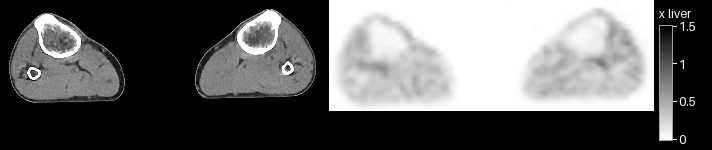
FDG PET/CT, transverse slice; left: CT; right: PET, darker meaning more uptake.
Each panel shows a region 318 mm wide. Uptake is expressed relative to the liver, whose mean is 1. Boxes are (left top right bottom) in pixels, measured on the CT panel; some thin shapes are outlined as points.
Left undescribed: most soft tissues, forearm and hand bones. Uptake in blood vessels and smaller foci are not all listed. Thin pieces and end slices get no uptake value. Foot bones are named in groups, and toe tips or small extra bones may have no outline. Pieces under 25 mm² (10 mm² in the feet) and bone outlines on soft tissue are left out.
Lower legs.
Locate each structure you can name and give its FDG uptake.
[{"structure": "left fibula", "location": "(281 62 294 75)"}, {"structure": "right fibula", "location": "(28 66 39 79)"}, {"structure": "left tibia", "location": "(237 10 280 55)", "uptake": "mean uptake 0.1 times the liver's"}, {"structure": "right tibia", "location": "(34 14 81 58)", "uptake": "mean uptake 0.1 times the liver's"}]